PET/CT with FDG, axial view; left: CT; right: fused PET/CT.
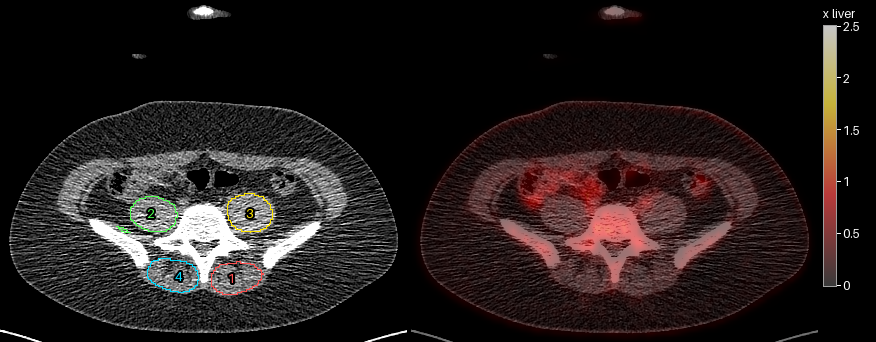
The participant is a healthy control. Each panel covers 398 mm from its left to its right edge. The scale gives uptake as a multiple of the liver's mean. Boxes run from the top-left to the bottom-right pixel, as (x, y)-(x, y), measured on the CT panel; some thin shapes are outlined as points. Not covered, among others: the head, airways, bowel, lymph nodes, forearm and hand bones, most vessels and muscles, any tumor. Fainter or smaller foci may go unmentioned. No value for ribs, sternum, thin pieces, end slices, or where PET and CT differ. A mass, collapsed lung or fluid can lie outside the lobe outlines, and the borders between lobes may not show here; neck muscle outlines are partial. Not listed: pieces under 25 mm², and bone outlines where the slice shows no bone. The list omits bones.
Lower abdomen, at the iliac crests.
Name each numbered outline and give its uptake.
1: left deep back muscles, mean uptake 0.2 times the liver's
2: right psoas and iliacus, mean uptake 0.3 times the liver's
3: left psoas, mean uptake 0.3 times the liver's
4: right deep back muscles, mean uptake 0.2 times the liver's
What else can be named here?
Right iliac artery: (179, 196)-(187, 203)
Right iliac vein: (176, 204)-(184, 212)